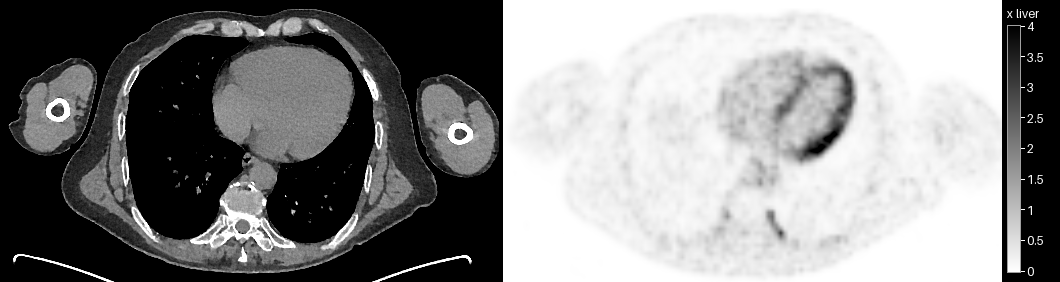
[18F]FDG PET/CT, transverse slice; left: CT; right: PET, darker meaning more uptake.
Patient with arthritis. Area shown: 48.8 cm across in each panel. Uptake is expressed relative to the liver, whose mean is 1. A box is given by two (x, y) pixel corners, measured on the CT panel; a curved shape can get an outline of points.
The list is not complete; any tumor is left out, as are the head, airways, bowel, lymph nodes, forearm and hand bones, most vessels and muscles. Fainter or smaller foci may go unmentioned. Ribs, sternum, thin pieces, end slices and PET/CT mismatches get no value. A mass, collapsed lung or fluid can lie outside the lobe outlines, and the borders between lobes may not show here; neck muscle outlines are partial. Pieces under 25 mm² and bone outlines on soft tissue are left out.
Thoracic level.
On this slice:
Left lower lobe: (266, 142)-(370, 242); mean uptake 0.2 times the liver's
Right lower lobe: (127, 128)-(244, 239); mean uptake 0.2 times the liver's
Right middle lobe: (125, 34)-(247, 133); mean uptake 0.2 times the liver's
Left upper lobe: outline (312, 32) (327, 34) (341, 43) (364, 77) (370, 89) (373, 111) (371, 147) (354, 141) (335, 141) (351, 116) (357, 91) (354, 72) (322, 45) (291, 39); mean uptake 0.2 times the liver's
Myocardium: outline (325, 56) (338, 61) (351, 78) (351, 108) (332, 142) (317, 154) (301, 159) (291, 155) (288, 149) (312, 146) (335, 122) (344, 100) (341, 73) (331, 65) (318, 66) (307, 73) (292, 99) (270, 118) (269, 125) (265, 123) (265, 112) (291, 76) (305, 64); mean uptake 2.6 times the liver's
Left atrium: (256, 127)-(286, 152); mean uptake 1.1 times the liver's
Right atrium: (213, 81)-(264, 142); mean uptake 0.9 times the liver's
Left ventricle: (270, 66)-(344, 149); mean uptake 1.2 times the liver's
Right ventricle: (235, 47)-(324, 112); mean uptake 0.8 times the liver's
Aorta: (249, 163)-(276, 188); mean uptake 1.0 times the liver's
Left deep back muscles: (248, 244)-(297, 263); mean uptake 0.4 times the liver's
Right deep back muscles: (193, 243)-(238, 259); mean uptake 0.5 times the liver's
Left humerus: (449, 122)-(474, 144); mean uptake 0.3 times the liver's
Right humerus: (45, 97)-(69, 121); mean uptake 0.2 times the liver's
Sternum: (250, 28)-(272, 35)
Vertebrae (parts of two levels): (209, 194)-(273, 251) and (239, 251)-(245, 260); mean uptake 0.6 times the liver's
Right ribs: (124, 67)-(138, 94) and (119, 113)-(124, 140) and (122, 158)-(129, 186) and (133, 209)-(158, 242) and outline (220, 216) (223, 218) (223, 227) (208, 242) (188, 243) (206, 232)
Left ribs: (364, 70)-(378, 100) and (375, 123)-(381, 149) and (364, 166)-(371, 192) and outline (353, 215) (357, 219) (351, 231) (334, 246) (321, 248) (335, 239) (336, 233) and outline (264, 219) (279, 236) (295, 244) (297, 248) (285, 248) (274, 244) (261, 227)
Focal uptake in the chest, left of the midline, next to the left lower lobe and a left rib, at (264, 211)-(281, 236): peak uptake 2.9 times the liver's mean.